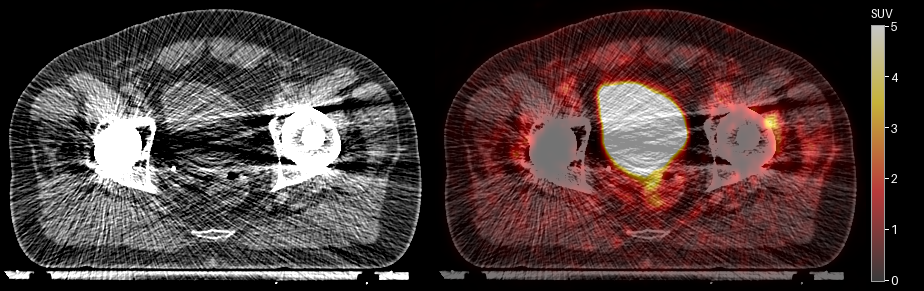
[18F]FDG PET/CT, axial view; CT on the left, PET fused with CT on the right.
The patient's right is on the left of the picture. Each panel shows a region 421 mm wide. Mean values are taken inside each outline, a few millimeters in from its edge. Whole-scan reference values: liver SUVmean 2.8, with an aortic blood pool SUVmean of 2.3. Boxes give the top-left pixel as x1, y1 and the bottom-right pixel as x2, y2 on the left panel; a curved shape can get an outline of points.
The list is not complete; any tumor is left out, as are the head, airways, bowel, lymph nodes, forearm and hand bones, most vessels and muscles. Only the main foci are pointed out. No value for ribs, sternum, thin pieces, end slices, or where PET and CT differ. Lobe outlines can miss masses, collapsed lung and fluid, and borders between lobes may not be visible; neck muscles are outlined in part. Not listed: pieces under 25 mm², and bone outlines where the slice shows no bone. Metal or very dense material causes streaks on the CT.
The slice passes through the pelvis.
Urinary bladder, x1=162 y1=82 x2=237 y2=128, peak above SUV 5, the top of the scale. Left external iliac or femoral artery at x1=283 y1=83 x2=296 y2=94. The right external iliac or femoral artery is at x1=123 y1=85 x2=133 y2=94. Left external iliac or femoral vein: x1=273 y1=94 x2=284 y2=107. Right external iliac or femoral vein: x1=134 y1=92 x2=144 y2=104. Left gluteus maximus, x1=243 y1=189 x2=381 y2=248, SUVmean 0.6. Right gluteus maximus x1=43 y1=189 x2=186 y2=250: SUVmean 0.7. The left iliopsoas is at x1=294 y1=75 x2=347 y2=102, SUVmean 0.5. Right iliopsoas x1=86 y1=83 x2=127 y2=114: SUVmean 0.6. Left hip bone x1=267 y1=102 x2=339 y2=191: SUVmean 0.6. Right hip bone, x1=94 y1=109 x2=155 y2=193, SUVmean 0.3. Sacrum: x1=197 y1=229 x2=230 y2=238. Left femur, x1=299 y1=124 x2=326 y2=152, SUVmean 0.2. Right femur x1=94 y1=125 x2=141 y2=170: SUVmean 0.1.
Increased uptake in or close to the urinary bladder lies at x1=164 y1=83 x2=251 y2=166; peak above SUV 5, the top of the scale.
There is increased uptake at x1=188 y1=162 x2=231 y2=176 (peak above SUV 5, the top of the scale).